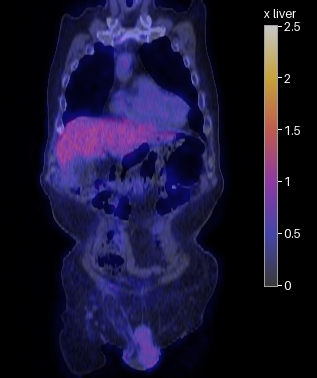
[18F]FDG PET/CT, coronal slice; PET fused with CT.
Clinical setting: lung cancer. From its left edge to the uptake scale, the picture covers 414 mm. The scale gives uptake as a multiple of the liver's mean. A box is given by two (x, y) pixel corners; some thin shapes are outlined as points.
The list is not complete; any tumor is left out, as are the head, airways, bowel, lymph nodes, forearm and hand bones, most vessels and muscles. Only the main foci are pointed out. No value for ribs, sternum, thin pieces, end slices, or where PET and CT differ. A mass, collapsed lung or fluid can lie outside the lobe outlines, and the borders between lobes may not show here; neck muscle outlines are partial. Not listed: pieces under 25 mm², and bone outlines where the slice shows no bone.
The plane lies in the front part of the trunk.
Structures:
- Gallbladder: (76, 159)-(96, 186); mean uptake 0.3 times the liver's
- Liver: (56, 116)-(155, 186); mean uptake on this slice 0.9 times the whole liver's mean
- Right middle lobe: (62, 91)-(108, 124); mean uptake 0.2 times the liver's
- Left upper lobe: outline (159, 37) (167, 37) (171, 49) (181, 56) (184, 68) (188, 69) (190, 83) (194, 87) (197, 105) (203, 119) (202, 133) (204, 136) (189, 124) (191, 106) (186, 102) (185, 97) (179, 96) (174, 90) (168, 90) (167, 86) (162, 86) (154, 75) (145, 68) (145, 62) (141, 55) (142, 47) (144, 44) (153, 44) (154, 41) (159, 40); mean uptake 0.1 times the liver's
- Right upper lobe: (67, 44)-(113, 90); mean uptake 0.2 times the liver's
- Stomach: outline (158, 134) (170, 134) (171, 140) (166, 140) (165, 143) (161, 143) (160, 146) (155, 146) (154, 149) (151, 149) (146, 158) (136, 168) (120, 168) (120, 156) (123, 156) (124, 153) (130, 153) (131, 150) (136, 150) (139, 144) (151, 141) (152, 137) (157, 137); mean uptake 0.4 times the liver's
- Myocardium: (153, 97)-(188, 130)
- Right atrium: (110, 94)-(122, 111)
- Left ventricle: (161, 100)-(183, 127); mean uptake 0.5 times the liver's
- Right ventricle: (121, 81)-(163, 130); mean uptake 0.6 times the liver's
- Aorta: (114, 53)-(131, 83)
- Left clavicle: (140, 16)-(150, 30)
- Right clavicle: (107, 19)-(116, 30)
- Sternum: (111, 25)-(147, 43)
- Right ribs: (71, 62)-(78, 71) and (63, 78)-(68, 86) and (60, 97)-(65, 108) and (56, 119)-(63, 133)
- Left ribs: (161, 28)-(163, 33) and (183, 59)-(188, 68) and (191, 75)-(196, 83) and (198, 94)-(204, 105) and (204, 119)-(210, 127)